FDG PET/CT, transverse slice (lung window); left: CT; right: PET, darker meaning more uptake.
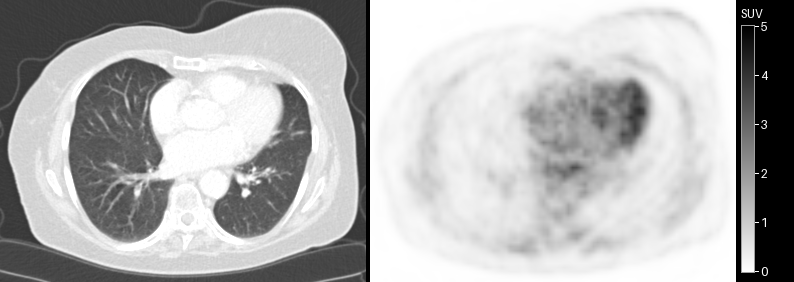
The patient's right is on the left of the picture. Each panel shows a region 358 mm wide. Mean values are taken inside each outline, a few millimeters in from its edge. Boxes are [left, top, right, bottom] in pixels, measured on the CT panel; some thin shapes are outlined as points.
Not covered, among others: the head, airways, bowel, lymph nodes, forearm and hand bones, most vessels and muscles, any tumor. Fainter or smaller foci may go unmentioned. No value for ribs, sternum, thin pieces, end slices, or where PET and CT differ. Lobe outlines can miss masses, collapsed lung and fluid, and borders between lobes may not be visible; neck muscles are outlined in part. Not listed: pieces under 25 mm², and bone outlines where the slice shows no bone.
The slice passes through the chest.
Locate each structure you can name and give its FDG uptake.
Outlined structures:
Left lower lobe: [214, 149, 308, 237]; SUVmean about 0.5
Right lower lobe: [69, 144, 173, 242]; SUVmean about 0.5
Right middle lobe: [69, 58, 173, 153]; SUVmean about 0.4
Left upper lobe: [254, 83, 311, 157]; SUVmean about 0.4
Myocardium: outline 260,84 276,92 280,103 279,120 270,139 251,153 241,154 238,147 253,140 263,130 269,106 262,96 252,96 229,117 221,116 217,106 246,87; SUVmean about 2.7
Left atrium: [166, 127, 237, 170]; SUVmean about 1.9
Right atrium: [149, 86, 180, 134]; SUVmean about 1.6
Left ventricle: [214, 97, 268, 146]; SUVmean about 2.6
Right ventricle: [175, 72, 248, 105]; SUVmean about 1.6
Aorta: [200, 171, 226, 197] and [180, 106, 208, 128]; SUVmean about 1.7
Left deep back muscles: [190, 234, 223, 250]; SUVmean about 1.0
Right deep back muscles: [158, 235, 182, 251]; SUVmean about 1.0
Left scapula: [303, 179, 323, 210]
Right scapula: [47, 171, 60, 193]
Sternum: [173, 57, 204, 70]
Vertebrae (parts of two levels): [163, 184, 211, 237] and [183, 234, 193, 247]; SUVmean about 1.3
Right ribs: [70, 75, 89, 100] and [63, 123, 69, 150] and [64, 167, 77, 208] and outline 167,212 171,217 170,223 157,240 145,247 128,250 120,248 120,246 137,243 153,234 162,224
Left ribs: [250, 61, 263, 68] and [294, 80, 311, 103] and [312, 127, 317, 153] and [283, 175, 306, 223] and outline 207,210 220,228 241,240 242,243 234,243 218,237 204,219